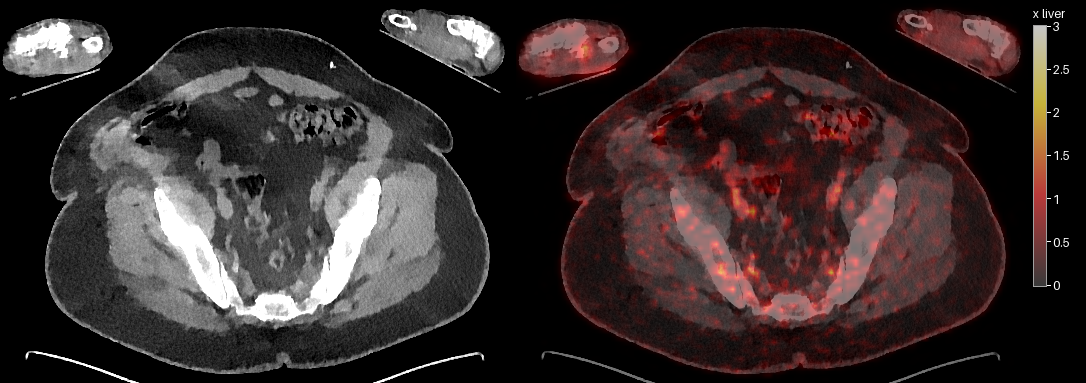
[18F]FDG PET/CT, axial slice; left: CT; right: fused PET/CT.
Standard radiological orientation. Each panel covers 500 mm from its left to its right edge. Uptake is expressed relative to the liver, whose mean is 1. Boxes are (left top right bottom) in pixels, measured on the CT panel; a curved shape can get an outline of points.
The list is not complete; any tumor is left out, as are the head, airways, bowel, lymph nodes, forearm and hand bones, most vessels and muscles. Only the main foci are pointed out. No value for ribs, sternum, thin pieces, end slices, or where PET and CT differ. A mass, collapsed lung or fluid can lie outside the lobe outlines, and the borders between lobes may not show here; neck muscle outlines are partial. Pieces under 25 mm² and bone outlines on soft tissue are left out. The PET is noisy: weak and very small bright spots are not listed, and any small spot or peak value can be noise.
The slice passes through the pelvis.
| Structure | Location | Uptake |
|---|---|---|
| left iliac artery | (323 168 334 177) | - |
| right iliac artery | (209 175 222 202) | - |
| left iliac vein | (311 175 327 207) | - |
| right iliac vein | (218 195 231 217) | - |
| left gluteus maximus | outline 429,258 437,261 436,270 410,293 350,319 332,319 335,306 350,297 363,283 380,275 396,274 | about 0.3 x liver |
| right gluteus maximus | (121 277 220 328) | about 0.2 x liver |
| left gluteus medius | (361 172 433 271) | about 0.2 x liver |
| right gluteus medius | (107 194 194 285) | about 0.2 x liver |
| left gluteus minimus | (369 177 400 240) | about 0.2 x liver |
| right gluteus minimus | outline 135,189 145,189 150,194 160,227 180,249 182,256 167,251 149,234 | about 0.2 x liver |
| left iliopsoas muscle | (324 157 379 222) | about 0.2 x liver |
| right iliopsoas muscle | (154 171 213 231) | about 0.2 x liver |
| left iliac bone | (325 177 380 302) | about 0.4 x liver |
| right iliac bone | outline 156,188 163,191 175,213 205,237 211,247 225,291 223,307 201,289 186,254 164,233 153,196 | about 0.6 x liver |
| sacrum | outline 325,259 326,295 324,302 318,304 312,313 301,313 291,319 259,319 254,315 238,315 236,309 227,304 221,266 245,306 254,306 256,299 264,294 289,297 296,305 301,305 322,278 | about 0.5 x liver |